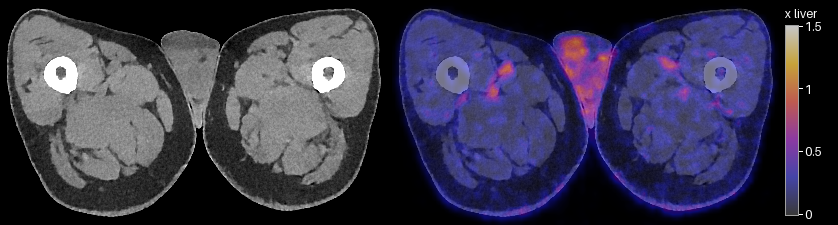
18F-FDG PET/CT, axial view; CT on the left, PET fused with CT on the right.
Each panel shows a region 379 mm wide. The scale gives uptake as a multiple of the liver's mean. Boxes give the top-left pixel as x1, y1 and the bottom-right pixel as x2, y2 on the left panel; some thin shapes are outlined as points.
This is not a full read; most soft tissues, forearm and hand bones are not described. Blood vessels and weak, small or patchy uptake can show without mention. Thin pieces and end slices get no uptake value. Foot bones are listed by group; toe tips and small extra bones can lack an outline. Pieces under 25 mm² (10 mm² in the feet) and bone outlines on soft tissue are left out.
The slice passes through the thighs.
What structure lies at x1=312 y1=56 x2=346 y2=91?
Left femur, mean uptake 0.2 times the liver's.
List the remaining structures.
Right femur: x1=43 y1=56 x2=77 y2=93; mean uptake 0.1 times the liver's